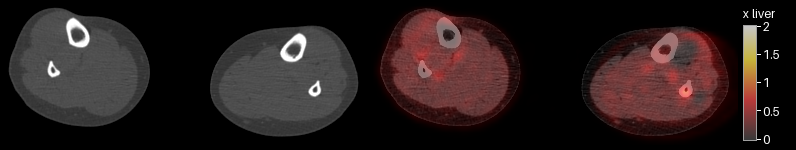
[18F]FDG PET/CT, axial slice (bone window); left: CT; right: fused PET/CT.
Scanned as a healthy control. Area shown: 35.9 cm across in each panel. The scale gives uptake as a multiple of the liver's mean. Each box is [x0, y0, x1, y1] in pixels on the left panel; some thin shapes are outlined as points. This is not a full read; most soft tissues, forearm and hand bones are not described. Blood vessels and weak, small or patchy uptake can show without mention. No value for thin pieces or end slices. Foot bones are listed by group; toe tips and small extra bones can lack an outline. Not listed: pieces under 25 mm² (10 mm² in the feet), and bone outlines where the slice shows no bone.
Lower legs.
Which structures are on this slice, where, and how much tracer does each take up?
[{"structure": "left fibula", "location": "[308, 80, 321, 97]"}, {"structure": "right fibula", "location": "[47, 60, 59, 77]"}, {"structure": "left tibia", "location": "[280, 32, 307, 63]", "uptake": "mean uptake 0.3 times the liver's"}, {"structure": "right tibia", "location": "[65, 17, 90, 48]", "uptake": "mean uptake 0.1 times the liver's"}]